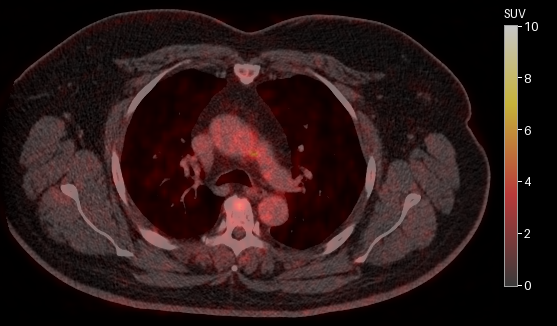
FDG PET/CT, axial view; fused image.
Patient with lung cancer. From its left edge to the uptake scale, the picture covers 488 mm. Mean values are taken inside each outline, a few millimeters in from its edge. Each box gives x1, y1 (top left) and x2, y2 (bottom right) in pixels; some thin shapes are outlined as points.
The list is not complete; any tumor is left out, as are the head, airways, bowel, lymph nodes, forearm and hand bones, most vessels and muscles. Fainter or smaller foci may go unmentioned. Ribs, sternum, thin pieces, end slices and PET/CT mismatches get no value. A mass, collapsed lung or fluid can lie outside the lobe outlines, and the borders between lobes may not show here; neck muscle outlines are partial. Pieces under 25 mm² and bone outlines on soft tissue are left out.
Chest.
Anatomy and uptake:
Left lower lobe: x1=271 y1=206 x2=337 y2=248; SUVmean 0.7
Left upper lobe: x1=258 y1=75 x2=364 y2=224; SUVmean 0.8
Right upper lobe: x1=123 y1=71 x2=223 y2=238; SUVmean 0.8
Aorta: x1=211 y1=116 x2=254 y2=156 and x1=258 y1=196 x2=288 y2=225; SUVmean 2.4
Pulmonary artery: x1=258 y1=143 x2=288 y2=188
Left deep back muscles: x1=241 y1=248 x2=276 y2=273; SUVmean 1.1
Right deep back muscles: x1=195 y1=245 x2=231 y2=272; SUVmean 1.3
Left scapula: outline 409,194 418,195 419,200 407,210 401,222 393,230 371,247 362,261 357,260 376,238 398,221 405,199
Right scapula: outline 66,184 75,187 81,210 91,223 131,255 118,254 113,243 84,219 76,202 62,191 61,187
Sternum: x1=234 y1=64 x2=258 y2=83
Vertebra: outline 233,199 245,199 250,203 253,216 251,235 267,243 268,248 248,245 235,253 225,242 206,244 206,240 222,236 228,230 224,204; SUVmean 2.4
Right ribs: x1=127 y1=71 x2=166 y2=115 and x1=112 y1=152 x2=126 y2=204 and x1=218 y1=222 x2=224 y2=231 and x1=141 y1=229 x2=177 y2=248
Left ribs: x1=317 y1=75 x2=356 y2=119 and x1=366 y1=157 x2=374 y2=198 and x1=253 y1=223 x2=259 y2=235 and x1=323 y1=226 x2=351 y2=253